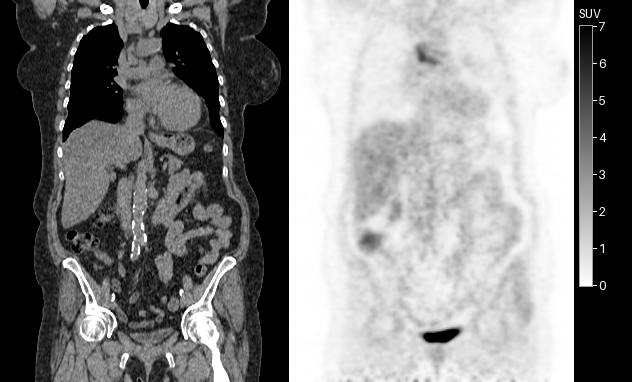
FDG PET/CT, coronal slice; CT on the left, PET in inverted gray scale on the right.
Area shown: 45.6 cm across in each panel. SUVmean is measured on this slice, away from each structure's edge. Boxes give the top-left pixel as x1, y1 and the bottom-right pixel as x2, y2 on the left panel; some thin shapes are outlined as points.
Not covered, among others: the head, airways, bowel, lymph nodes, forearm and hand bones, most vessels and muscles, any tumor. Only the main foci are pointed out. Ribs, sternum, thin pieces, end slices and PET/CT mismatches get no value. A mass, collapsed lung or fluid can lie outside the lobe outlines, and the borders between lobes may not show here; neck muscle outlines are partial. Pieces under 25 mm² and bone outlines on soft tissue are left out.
The plane lies in the middle of the trunk.
| Structure | Location | Uptake |
|---|---|---|
| bladder | x1=131 y1=328 x2=171 y2=344 | peak above the display maximum of SUV 7 |
| liver | x1=60 y1=120 x2=141 y2=227 | mean SUV 2.3 |
| lower lobe of the left lung | x1=218 y1=133 x2=222 y2=136 | - |
| lower lobe of the right lung | x1=62 y1=95 x2=120 y2=139 | mean SUV 0.5 |
| middle lobe of the right lung | x1=70 y1=81 x2=122 y2=108 | mean SUV 0.7 |
| upper lobe of the left lung | x1=160 y1=22 x2=222 y2=132 | mean SUV 0.6 |
| upper lobe of the right lung | x1=71 y1=24 x2=122 y2=83 | mean SUV 0.5 |
| pancreas | x1=168 y1=155 x2=181 y2=173 | mean SUV 1.5 |
| stomach with its contents | x1=156 y1=133 x2=194 y2=154 | mean SUV 1.1 |
| left lobe of the thyroid | x1=142 y1=0 x2=156 y2=25 | mean SUV 1.5 |
| right lobe of the thyroid | x1=128 y1=0 x2=141 y2=21 | mean SUV 1.2 |
| heart muscle | outline 173,86 186,86 198,95 200,99 200,117 197,123 181,130 167,128 159,121 160,114 170,124 185,124 194,113 193,101 189,95 181,91 175,91 172,89 | mean SUV 1.2 |
| left atrium | x1=134 y1=79 x2=170 y2=113 | mean SUV 1.7 |
| right atrium | x1=126 y1=99 x2=144 y2=117 | mean SUV 1.6 |
| left ventricle | x1=161 y1=90 x2=193 y2=123 | mean SUV 1.8 |
| aorta | x1=132 y1=155 x2=152 y2=239 and x1=137 y1=39 x2=160 y2=55 | mean SUV 2.0 |
| left common iliac artery | x1=142 y1=240 x2=146 y2=248 | - |
| left external iliac artery | x1=179 y1=288 x2=183 y2=297 | - |
| right common iliac artery | x1=130 y1=240 x2=139 y2=259 | mean SUV 1.6 |
| right external iliac artery | x1=111 y1=294 x2=114 y2=300 | - |
| left external iliac vein | x1=180 y1=298 x2=185 y2=306 | - |
| right external iliac vein | x1=109 y1=301 x2=115 y2=308 | - |
| IVC | x1=117 y1=178 x2=130 y2=237 and x1=124 y1=112 x2=144 y2=138 | mean SUV 1.7 |
| portal or splenic vein | x1=118 y1=163 x2=123 y2=168 and x1=163 y1=165 x2=165 y2=169 | - |
| pulmonary artery | x1=128 y1=56 x2=163 y2=78 | mean SUV 1.7 |
| left gluteus medius | x1=224 y1=272 x2=241 y2=319 | mean SUV 1.9 |
| right gluteus medius | x1=59 y1=281 x2=70 y2=310 | mean SUV 0.9 |
| left gluteus minimus | x1=214 y1=277 x2=227 y2=323 | mean SUV 1.2 |
| right gluteus minimus | x1=67 y1=272 x2=81 y2=314 | mean SUV 0.9 |
| left iliopsoas muscle | outline 217,264 213,278 203,290 199,299 192,304 184,302 184,286 182,285 184,275 189,277 193,285 198,285 and x1=210 y1=354 x2=212 y2=357 | mean SUV 1.1 |
| right iliopsoas muscle | x1=83 y1=272 x2=109 y2=308 and x1=78 y1=343 x2=89 y2=359 | mean SUV 0.9 |
| left iliac bone and acetabulum | outline 224,257 235,258 235,263 230,269 222,273 216,283 210,300 211,315 207,317 201,315 187,325 186,338 184,338 181,329 182,315 187,310 187,307 203,297 207,286 214,278 217,268 | mean SUV 1.5 |
| left ischiopubic ramus | x1=165 y1=352 x2=174 y2=366 | - |
| right iliac bone and acetabulum | outline 67,257 71,257 77,262 96,304 108,309 114,316 116,325 109,336 107,336 106,325 99,319 88,317 86,314 86,298 79,284 79,279 73,271 63,267 62,260 | mean SUV 1.4 |
| right ischiopubic ramus | x1=119 y1=354 x2=127 y2=368 | - |
| left clavicle | x1=169 y1=2 x2=180 y2=14 | mean SUV 1.2 |
| right clavicle | x1=100 y1=4 x2=111 y2=14 | - |
| left femur | outline 201,316 211,318 218,333 216,345 219,352 219,360 228,381 214,381 210,348 199,340 193,342 187,332 190,320 | mean SUV 1.1 |
| right femur | x1=79 y1=316 x2=105 y2=342 | mean SUV 1.0 |
| right ribs | x1=102 y1=21 x2=111 y2=25 and x1=87 y1=26 x2=92 y2=31 and x1=76 y1=34 x2=81 y2=40 and x1=70 y1=49 x2=75 y2=55 and x1=67 y1=64 x2=72 y2=70 and x1=65 y1=81 x2=69 y2=89 and x1=63 y1=97 x2=67 y2=106 and x1=60 y1=120 x2=63 y2=128 and x1=58 y1=146 x2=61 y2=156 and x1=59 y1=170 x2=62 y2=179 | - |
| left ribs | x1=170 y1=19 x2=178 y2=23 and x1=189 y1=24 x2=195 y2=29 and x1=201 y1=30 x2=205 y2=36 and x1=206 y1=43 x2=211 y2=51 and x1=212 y1=60 x2=217 y2=66 and x1=218 y1=77 x2=222 y2=83 and x1=218 y1=95 x2=223 y2=106 and x1=220 y1=116 x2=225 y2=126 and x1=223 y1=144 x2=226 y2=154 and x1=223 y1=167 x2=226 y2=175 | - |
A focus of increased uptake lies in the chest, near the midline, next to the pulmonary artery and the aorta, at x1=128 y1=45 x2=147 y2=63; SUV up to 5.2 here.
There is increased uptake outside the named organs at x1=74 y1=236 x2=84 y2=242 (SUV up to 4.6 here).